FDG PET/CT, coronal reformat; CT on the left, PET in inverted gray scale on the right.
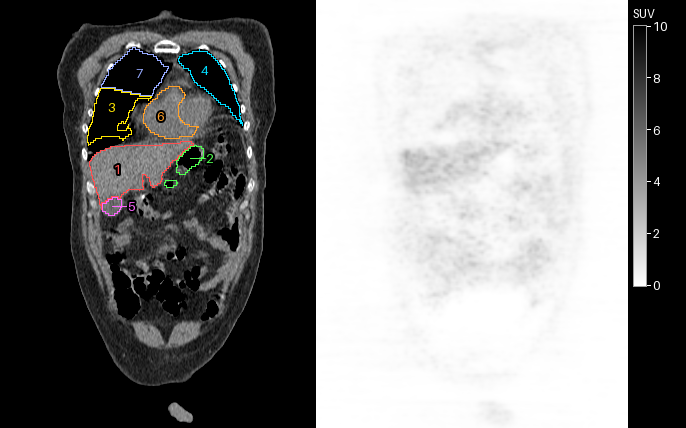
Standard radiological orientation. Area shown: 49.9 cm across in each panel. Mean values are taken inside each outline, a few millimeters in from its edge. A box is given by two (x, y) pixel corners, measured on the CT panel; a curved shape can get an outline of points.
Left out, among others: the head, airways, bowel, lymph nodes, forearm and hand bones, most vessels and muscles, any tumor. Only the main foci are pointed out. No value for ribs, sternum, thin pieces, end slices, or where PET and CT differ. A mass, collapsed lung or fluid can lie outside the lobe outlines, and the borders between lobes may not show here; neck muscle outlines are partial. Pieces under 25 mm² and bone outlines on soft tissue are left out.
The plane lies in the front part of the trunk.
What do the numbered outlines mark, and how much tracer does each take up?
1: liver, mean SUV 1.7
2: stomach with its contents, mean SUV 0.3
3: middle lobe of the right lung, mean SUV 0.3
4: upper lobe of the left lung, mean SUV 0.3
5: gallbladder, mean SUV 0.5
6: right ventricle, mean SUV 1.0
7: upper lobe of the right lung, mean SUV 0.3
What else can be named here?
Lower lobe of the right lung: (88, 137)-(121, 147)
Heart muscle: (179, 94)-(212, 125); mean SUV 0.9
Left ventricle: (186, 98)-(206, 119); mean SUV 1.1
Sternum: (154, 39)-(178, 53)
Right ribs: (126, 43)-(134, 48) and (107, 64)-(111, 70) and (94, 88)-(98, 95) and (88, 109)-(92, 115) and (82, 124)-(86, 132) and (82, 148)-(86, 159) and (87, 180)-(93, 190)
Left ribs: (200, 45)-(208, 50) and (219, 60)-(225, 67) and (232, 84)-(236, 91) and (241, 105)-(243, 112) and (244, 122)-(248, 129) and (247, 146)-(250, 157) and (249, 178)-(253, 190)